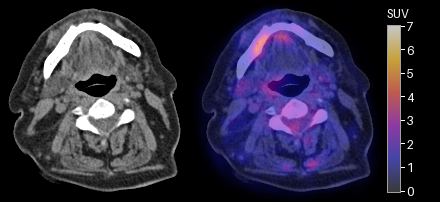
FDG PET/CT, axial view; left: CT; right: fused PET/CT.
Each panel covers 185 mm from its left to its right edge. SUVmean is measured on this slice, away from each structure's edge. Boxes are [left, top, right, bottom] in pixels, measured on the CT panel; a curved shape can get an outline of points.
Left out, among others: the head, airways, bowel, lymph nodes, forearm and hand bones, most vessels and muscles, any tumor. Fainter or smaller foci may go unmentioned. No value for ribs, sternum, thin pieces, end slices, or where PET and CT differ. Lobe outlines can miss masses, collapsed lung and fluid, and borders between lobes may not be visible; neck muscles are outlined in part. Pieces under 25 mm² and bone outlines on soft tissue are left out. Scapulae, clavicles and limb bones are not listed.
Level of the middle cervical spine.
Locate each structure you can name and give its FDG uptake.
Structures:
- Cervical vertebrae (parts of two levels): [76, 98, 113, 134] and [73, 108, 81, 114] and [122, 109, 132, 116] and [118, 114, 133, 125]; mean SUV 2.5
There is a focus of increased uptake at the level of the middle of the neck, over 4 cm in front of the spine, right of the midline (SUV up to 4.4 here), at [61, 36, 73, 53].